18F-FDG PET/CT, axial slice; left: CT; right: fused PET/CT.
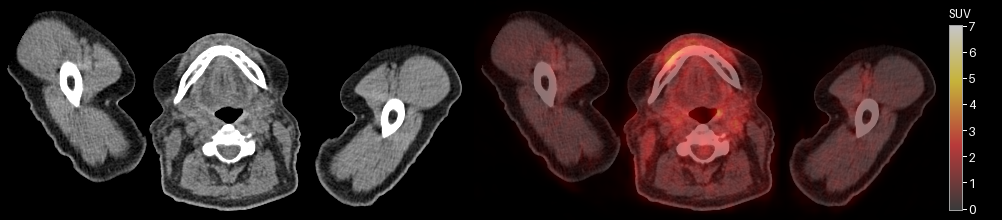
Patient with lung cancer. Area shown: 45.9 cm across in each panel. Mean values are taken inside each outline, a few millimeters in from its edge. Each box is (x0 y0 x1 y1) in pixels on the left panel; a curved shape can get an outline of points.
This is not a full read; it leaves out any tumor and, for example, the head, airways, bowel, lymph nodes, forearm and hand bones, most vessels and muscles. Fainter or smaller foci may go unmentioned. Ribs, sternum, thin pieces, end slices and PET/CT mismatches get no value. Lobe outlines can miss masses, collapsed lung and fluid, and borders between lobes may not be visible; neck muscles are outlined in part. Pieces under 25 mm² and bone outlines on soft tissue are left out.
Level of the upper cervical spine.
[{"structure": "left humerus", "location": "(381 97 404 136)", "uptake": "SUVmean 0.7"}, {"structure": "right humerus", "location": "(60 60 81 105)", "uptake": "SUVmean 0.7"}, {"structure": "cervical vertebrae (parts of two levels)", "location": "(221 124 232 129) and (203 130 254 162)"}]